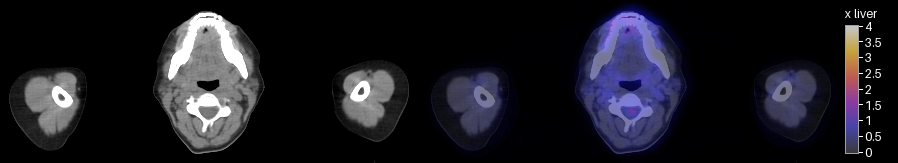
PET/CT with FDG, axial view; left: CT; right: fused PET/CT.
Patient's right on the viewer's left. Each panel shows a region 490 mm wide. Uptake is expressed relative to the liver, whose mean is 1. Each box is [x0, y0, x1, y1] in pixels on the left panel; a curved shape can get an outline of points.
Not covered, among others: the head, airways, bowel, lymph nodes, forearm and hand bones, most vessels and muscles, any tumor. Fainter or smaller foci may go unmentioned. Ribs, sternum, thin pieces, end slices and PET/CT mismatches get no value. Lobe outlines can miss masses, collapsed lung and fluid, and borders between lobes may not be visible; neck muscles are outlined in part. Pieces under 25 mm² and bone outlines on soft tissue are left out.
Level of the middle cervical spine.
| Structure | Location | Uptake |
|---|---|---|
| left humerus | [351, 81, 369, 100] | mean uptake 0.1 times the liver's |
| right humerus | [52, 87, 71, 106] | mean uptake 0.3 times the liver's |
| cervical vertebra | outline 206,93 213,95 218,104 199,105 197,110 202,117 210,120 220,110 229,112 216,118 203,131 203,121 188,111 187,100 192,97 195,103 | - |